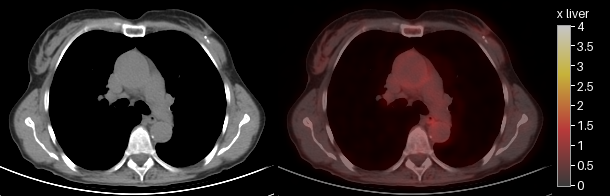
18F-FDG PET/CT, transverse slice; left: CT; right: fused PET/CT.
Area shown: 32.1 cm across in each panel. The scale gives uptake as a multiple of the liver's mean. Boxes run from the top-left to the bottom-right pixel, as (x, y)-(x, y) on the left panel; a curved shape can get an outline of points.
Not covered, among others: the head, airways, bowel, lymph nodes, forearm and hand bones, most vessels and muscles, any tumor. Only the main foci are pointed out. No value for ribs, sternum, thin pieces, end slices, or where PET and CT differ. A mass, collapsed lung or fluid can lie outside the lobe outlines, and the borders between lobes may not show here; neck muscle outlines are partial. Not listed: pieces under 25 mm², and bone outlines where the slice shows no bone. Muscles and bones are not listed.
Chest.
| Structure | Location | Uptake |
|---|---|---|
| left lower lobe | (156, 122)-(221, 166) | mean uptake 0.2 times the liver's |
| right lower lobe | (63, 107)-(141, 169) | mean uptake 0.2 times the liver's |
| left upper lobe | (134, 31)-(225, 125) | mean uptake 0.2 times the liver's |
| right upper lobe | (49, 30)-(133, 147) | mean uptake 0.2 times the liver's |
| aorta | (117, 51)-(148, 83) and (151, 121)-(171, 142) | mean uptake 0.6 times the liver's |
| pulmonary artery | (144, 75)-(171, 120) | mean uptake 0.6 times the liver's |